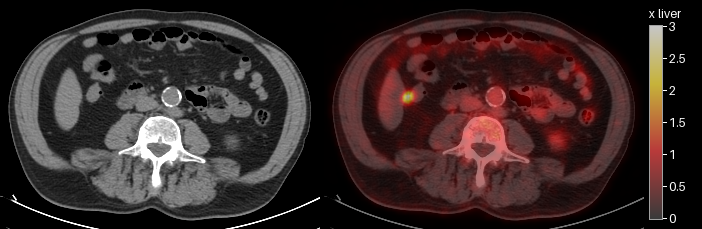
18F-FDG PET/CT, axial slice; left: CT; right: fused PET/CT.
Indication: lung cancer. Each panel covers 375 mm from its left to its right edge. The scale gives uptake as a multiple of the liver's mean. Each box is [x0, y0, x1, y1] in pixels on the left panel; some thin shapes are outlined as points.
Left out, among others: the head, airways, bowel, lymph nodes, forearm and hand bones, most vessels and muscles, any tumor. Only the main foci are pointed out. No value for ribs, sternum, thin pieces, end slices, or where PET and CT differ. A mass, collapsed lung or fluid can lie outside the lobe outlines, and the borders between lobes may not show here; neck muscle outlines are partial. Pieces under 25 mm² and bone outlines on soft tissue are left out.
The slice passes through the abdomen.
The left kidney is at [226, 136, 237, 147]. The liver is at [54, 69, 81, 129]. The aorta is at [162, 86, 181, 107], mean uptake 1.0 times the liver's. The inferior vena cava is at [136, 96, 155, 111]. Left deep back muscles, [163, 165, 213, 205], mean uptake 0.3 times the liver's. Right deep back muscles [96, 159, 150, 201]: mean uptake 0.3 times the liver's. Left psoas, [183, 122, 207, 153], mean uptake 0.3 times the liver's. The right psoas is at [106, 114, 137, 148], mean uptake 0.4 times the liver's. Vertebra outline 158,116 172,120 178,128 182,148 204,161 168,158 159,166 158,182 153,184 154,165 149,157 119,152 132,147 138,140 142,125 149,118: mean uptake 1.0 times the liver's.
Further areas of uptake in the abdomen or pelvis: [80, 92, 87, 101]; peak uptake 2.9 times the liver's mean.